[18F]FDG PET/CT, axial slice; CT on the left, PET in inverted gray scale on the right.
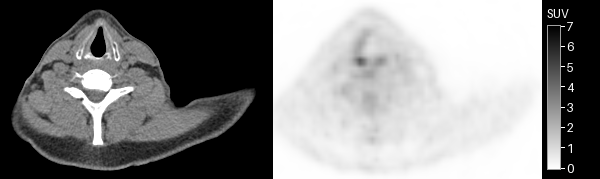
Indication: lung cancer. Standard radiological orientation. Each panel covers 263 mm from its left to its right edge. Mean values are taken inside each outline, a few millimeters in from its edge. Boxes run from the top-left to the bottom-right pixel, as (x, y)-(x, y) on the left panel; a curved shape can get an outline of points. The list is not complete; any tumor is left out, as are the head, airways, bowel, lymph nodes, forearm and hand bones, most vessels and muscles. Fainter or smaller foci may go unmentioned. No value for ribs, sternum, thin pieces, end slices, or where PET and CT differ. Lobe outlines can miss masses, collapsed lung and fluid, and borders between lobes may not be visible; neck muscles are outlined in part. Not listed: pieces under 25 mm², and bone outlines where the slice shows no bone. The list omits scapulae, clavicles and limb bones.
Level of the lower cervical spine.
| Structure | Location | Uptake |
|---|---|---|
| left deep back muscles (part) | (106, 106)-(134, 136) | SUVmean 0.8 |
| right deep back muscles (part) | (55, 103)-(86, 132) | SUVmean 0.8 |
| cervical vertebrae (parts of two levels) | (75, 70)-(109, 89) and (103, 82)-(109, 89) and outline (126, 86) (131, 86) (132, 90) (113, 99) (100, 114) (102, 142) (93, 144) (95, 120) (92, 113) (84, 105) (82, 96) (73, 96) (66, 88) (82, 91) (90, 102) (99, 103) (110, 91) | SUVmean 2.2 |
Focal uptake in the lower neck, near the midline, in front of the spine, at (82, 57)-(93, 65): peak SUV 4.5 in this picture.